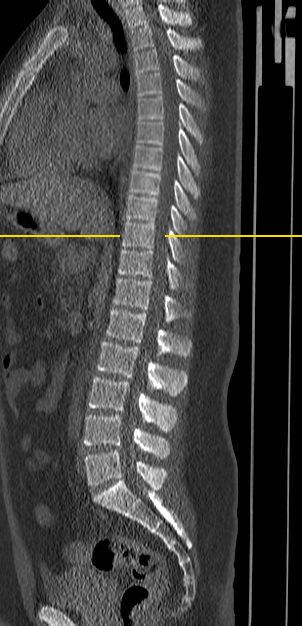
The yellow line on this side view shows where the following axial slice lies.
Level: T10.
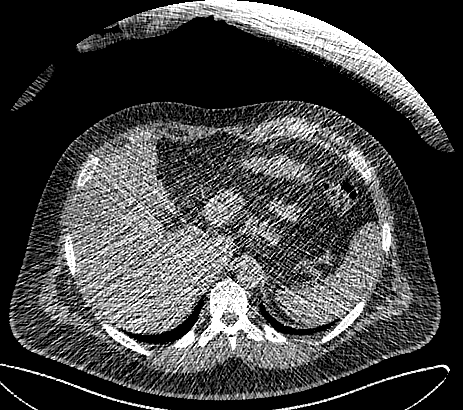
CT, axial slice, soft-tissue window.
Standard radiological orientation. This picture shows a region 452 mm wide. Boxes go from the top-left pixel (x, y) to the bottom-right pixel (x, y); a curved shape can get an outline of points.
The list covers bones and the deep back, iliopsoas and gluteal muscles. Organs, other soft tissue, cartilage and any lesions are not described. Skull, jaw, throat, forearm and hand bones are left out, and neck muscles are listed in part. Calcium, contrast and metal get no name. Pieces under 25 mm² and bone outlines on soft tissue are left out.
| Structure | Location |
|---|---|
| part of T9 | (229, 337) to (235, 348) |
| T10 vertebra | (199, 280) to (261, 345) |
| left 7th rib | (354, 161) to (370, 177) |
| left 8th rib | (383, 224) to (390, 250) |
| left 9th rib | outline (362, 301) (361, 311) (347, 327) (330, 339) (322, 340) (333, 332) |
| left 10th rib | (262, 326) to (285, 342) |
| right 7th rib | (79, 158) to (96, 183) |
| right 8th rib | (65, 237) to (75, 273) |
| right 9th rib | outline (105, 324) (135, 341) (136, 345) (143, 351) (147, 351) (147, 353) (140, 353) (122, 344) (106, 331) |
| right 10th rib | (174, 331) to (194, 347) |
| left deep back muscles | (237, 335) to (295, 365) |
| right deep back muscles | (171, 335) to (228, 367) |